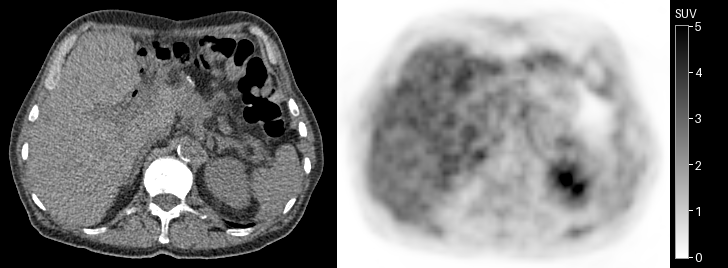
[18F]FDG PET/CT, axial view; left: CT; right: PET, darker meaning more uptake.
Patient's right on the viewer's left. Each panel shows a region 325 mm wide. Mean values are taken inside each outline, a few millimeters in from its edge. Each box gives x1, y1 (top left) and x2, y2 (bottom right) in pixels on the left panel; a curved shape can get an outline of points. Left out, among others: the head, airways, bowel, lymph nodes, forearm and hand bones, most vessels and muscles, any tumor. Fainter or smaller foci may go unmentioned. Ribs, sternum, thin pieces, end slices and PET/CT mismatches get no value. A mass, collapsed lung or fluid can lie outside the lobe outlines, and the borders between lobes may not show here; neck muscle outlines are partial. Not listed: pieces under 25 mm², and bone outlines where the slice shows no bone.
Abdomen.
Left adrenal gland: x1=216 y1=136 x2=225 y2=151. Right adrenal gland at x1=129 y1=144 x2=151 y2=183. The left kidney is at x1=206 y1=158 x2=248 y2=206, SUVmean about 3.9. Liver x1=29 y1=33 x2=175 y2=225: SUVmean about 2.7. The pancreas is at x1=178 y1=93 x2=206 y2=114 and x1=222 y1=136 x2=263 y2=157, SUVmean about 2.2. Spleen x1=250 y1=144 x2=300 y2=217: SUVmean about 1.7. Aorta, x1=178 y1=136 x2=205 y2=162, SUVmean about 1.7. Inferior vena cava, x1=146 y1=120 x2=169 y2=143, SUVmean about 2.2. Portal and splenic vein at x1=221 y1=126 x2=226 y2=131. Left deep back muscles x1=170 y1=218 x2=226 y2=248: SUVmean about 1.0. Right deep back muscles, x1=109 y1=217 x2=158 y2=243, SUVmean about 0.9. The vertebra is at x1=144 y1=160 x2=191 y2=197 and outline 150,204 154,204 164,212 181,206 177,216 168,221 166,230 168,242 159,240 162,232 161,218 153,214, SUVmean about 1.8. Right ribs: x1=29 y1=106 x2=37 y2=120 and x1=22 y1=143 x2=28 y2=159 and x1=32 y1=193 x2=44 y2=209 and x1=84 y1=227 x2=105 y2=232. Left ribs at x1=289 y1=100 x2=297 y2=114 and x1=299 y1=123 x2=305 y2=135 and x1=304 y1=158 x2=309 y2=172 and x1=284 y1=198 x2=294 y2=212 and x1=227 y1=229 x2=251 y2=234.
On PET there is increased uptake at x1=220 y1=170 x2=247 y2=195, in or next to the left kidney (peak over SUV 5, where the scale ends).